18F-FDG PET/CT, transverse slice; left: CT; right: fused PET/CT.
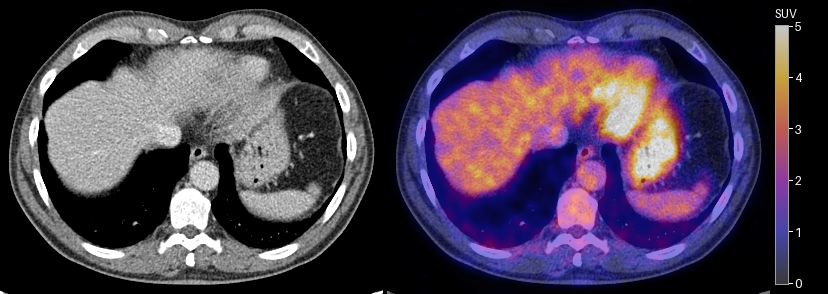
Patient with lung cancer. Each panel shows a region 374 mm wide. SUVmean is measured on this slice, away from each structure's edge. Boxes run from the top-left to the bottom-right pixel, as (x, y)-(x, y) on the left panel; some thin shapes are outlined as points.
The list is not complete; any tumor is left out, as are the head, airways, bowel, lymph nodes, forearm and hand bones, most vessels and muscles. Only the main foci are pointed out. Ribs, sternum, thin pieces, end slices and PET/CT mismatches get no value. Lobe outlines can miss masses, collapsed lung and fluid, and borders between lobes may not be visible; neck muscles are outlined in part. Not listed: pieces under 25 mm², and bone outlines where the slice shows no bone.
Lower chest and upper abdomen.
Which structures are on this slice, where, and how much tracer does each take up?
[{"structure": "liver", "location": "(44, 48)-(226, 192) and (250, 101)-(271, 120)", "uptake": "SUVmean about 3.0"}, {"structure": "left lower lobe", "location": "outline (219, 144) (225, 145) (231, 161) (232, 186) (238, 203) (253, 218) (284, 224) (302, 221) (319, 212) (328, 202) (325, 211) (303, 234) (282, 246) (255, 248) (239, 241) (226, 231) (213, 212) (212, 201) (218, 195) (221, 177) (215, 155) and (300, 72)-(328, 86) and (343, 138)-(345, 152)", "uptake": "SUVmean about 1.3"}, {"structure": "right lower lobe", "location": "(38, 124)-(189, 246)", "uptake": "SUVmean about 0.9"}, {"structure": "right middle lobe", "location": "outline (104, 41) (118, 42) (128, 49) (112, 61) (101, 77) (82, 78) (46, 103) (46, 92) (56, 76)", "uptake": "SUVmean about 0.5"}, {"structure": "left upper lobe", "location": "outline (275, 39) (288, 42) (319, 68) (325, 78) (316, 77) (308, 71) (298, 74)"}, {"structure": "spleen", "location": "(239, 182)-(320, 218)", "uptake": "SUVmean about 2.4"}, {"structure": "stomach", "location": "(235, 105)-(289, 187)", "uptake": "SUVmean about 4.8"}, {"structure": "right ventricle", "location": "(230, 56)-(265, 80)"}, {"structure": "aorta", "location": "(190, 161)-(218, 189)", "uptake": "SUVmean about 2.5"}, {"structure": "inferior vena cava", "location": "(150, 124)-(180, 146)", "uptake": "SUVmean about 2.4"}, {"structure": "left deep back muscles", "location": "(196, 247)-(251, 269)", "uptake": "SUVmean about 0.9"}, {"structure": "right deep back muscles", "location": "(132, 245)-(185, 269)", "uptake": "SUVmean about 0.9"}, {"structure": "vertebrae (parts of two levels)", "location": "(170, 190)-(209, 228) and (159, 235)-(220, 251) and (187, 253)-(192, 264)", "uptake": "SUVmean about 2.6"}, {"structure": "right ribs", "location": "(75, 46)-(81, 57) and (41, 68)-(55, 91) and (30, 118)-(38, 141) and (33, 168)-(46, 203) and (82, 242)-(122, 257)"}, {"structure": "left ribs", "location": "(309, 48)-(317, 60) and (335, 82)-(348, 109) and (347, 132)-(355, 158) and (326, 185)-(345, 220) and (259, 244)-(297, 258)"}]